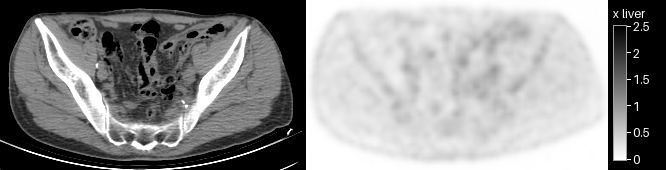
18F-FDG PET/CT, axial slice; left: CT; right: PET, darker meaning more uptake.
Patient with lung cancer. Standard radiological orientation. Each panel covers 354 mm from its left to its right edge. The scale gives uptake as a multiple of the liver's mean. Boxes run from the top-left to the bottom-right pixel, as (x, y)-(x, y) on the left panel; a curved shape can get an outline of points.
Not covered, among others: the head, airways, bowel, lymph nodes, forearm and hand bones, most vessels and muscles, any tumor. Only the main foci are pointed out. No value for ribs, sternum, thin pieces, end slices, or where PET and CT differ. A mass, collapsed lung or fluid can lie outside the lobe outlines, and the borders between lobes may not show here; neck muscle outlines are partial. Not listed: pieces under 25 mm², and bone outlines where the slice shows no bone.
Pelvis.
Structures:
Left external iliac artery: (187, 64)-(193, 69)
Right iliac artery: (96, 62)-(103, 68)
Left external iliac vein: (183, 69)-(194, 82)
Right iliac vein: (97, 69)-(107, 79)
Right deep back muscles: (122, 145)-(133, 150)
Left gluteus maximus: (181, 104)-(267, 150); mean uptake 0.3 times the liver's
Right gluteus maximus: outline (29, 99) (94, 130) (112, 150) (106, 151) (43, 127) (32, 116) (27, 106); mean uptake 0.3 times the liver's
Left gluteus medius: (217, 37)-(277, 107); mean uptake 0.4 times the liver's
Right gluteus medius: outline (24, 39) (29, 42) (38, 75) (49, 87) (73, 103) (77, 108) (75, 112) (31, 98) (21, 90) (17, 80) (16, 62) (18, 48); mean uptake 0.3 times the liver's
Left gluteus minimus: outline (253, 34) (259, 35) (261, 39) (251, 70) (237, 84) (223, 91) (224, 85) (240, 68) (245, 58) (247, 42); mean uptake 0.4 times the liver's
Right gluteus minimus: outline (32, 31) (36, 32) (44, 58) (66, 86) (67, 94) (57, 89) (39, 70) (30, 41); mean uptake 0.3 times the liver's
Left iliopsoas: outline (240, 23) (243, 26) (241, 31) (219, 60) (207, 71) (198, 69) (191, 59) (192, 48) (200, 44) (210, 45); mean uptake 0.4 times the liver's
Right iliopsoas: (50, 25)-(96, 74); mean uptake 0.3 times the liver's
Left ilium: outline (246, 28) (243, 55) (236, 72) (200, 113) (193, 127) (185, 133) (183, 119) (196, 101) (201, 80) (225, 56); mean uptake 0.6 times the liver's
Right ilium: outline (36, 19) (42, 22) (65, 56) (90, 79) (98, 92) (105, 110) (103, 130) (98, 131) (93, 126) (69, 87) (53, 71) (42, 35) (35, 23); mean uptake 0.5 times the liver's
Sacrum: (105, 104)-(182, 149); mean uptake 0.4 times the liver's